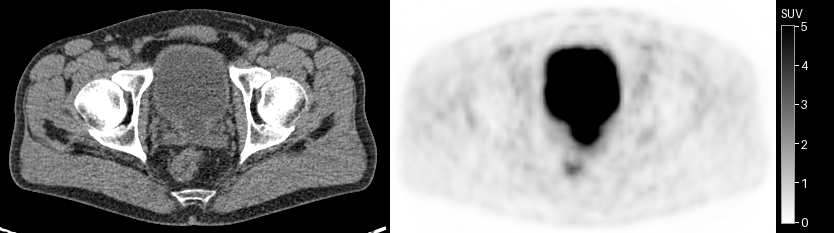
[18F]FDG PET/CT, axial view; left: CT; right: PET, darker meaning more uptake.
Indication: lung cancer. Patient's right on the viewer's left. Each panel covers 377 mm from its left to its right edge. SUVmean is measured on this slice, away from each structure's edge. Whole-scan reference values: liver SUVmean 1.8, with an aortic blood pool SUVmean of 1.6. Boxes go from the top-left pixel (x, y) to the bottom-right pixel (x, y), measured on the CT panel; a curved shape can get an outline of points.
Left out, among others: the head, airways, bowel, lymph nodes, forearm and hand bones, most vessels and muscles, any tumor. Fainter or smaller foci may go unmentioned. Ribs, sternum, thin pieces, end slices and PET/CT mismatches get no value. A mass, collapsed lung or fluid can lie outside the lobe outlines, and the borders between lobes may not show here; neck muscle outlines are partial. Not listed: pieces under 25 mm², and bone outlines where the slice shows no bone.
The slice passes through the pelvis.
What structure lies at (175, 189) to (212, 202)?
Coccyx or lowest sacrum.
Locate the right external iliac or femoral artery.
At (109, 47) to (118, 57).
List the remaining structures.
Left external iliac or femoral vein: (247, 47) to (258, 60)
Left femur: (257, 76) to (307, 127); mean SUV 0.5
Right gluteus medius: (24, 92) to (60, 148); mean SUV 0.8
Right gluteus minimus: (50, 110) to (83, 138)
Right pelvic bone around the acetabulum: (92, 67) to (152, 160); mean SUV 0.9
Bladder: (154, 46) to (228, 128); peak above the display maximum of SUV 5
Right iliopsoas muscle: (76, 50) to (109, 71); mean SUV 0.6
Left gluteus maximus: (216, 138) to (362, 209); mean SUV 0.5
Left gluteus minimus: (299, 76) to (328, 135); mean SUV 0.8
Left gluteus medius: (310, 87) to (349, 148); mean SUV 0.7
Left pelvic bone around the acetabulum: outline (229, 66) (238, 69) (260, 67) (269, 72) (271, 80) (268, 85) (252, 92) (252, 106) (257, 112) (258, 104) (258, 109) (267, 119) (292, 127) (282, 141) (252, 152) (241, 162) (247, 138) (247, 113) (244, 96) (230, 77); mean SUV 1.0
Left iliopsoas muscle: (262, 44) to (303, 69); mean SUV 0.6
Right external iliac or femoral vein: (119, 50) to (131, 63)
Right femur: (74, 79) to (126, 130); mean SUV 0.5
Right gluteus maximus: (24, 149) to (168, 211); mean SUV 0.5
Left external iliac or femoral artery: (258, 41) to (268, 51)
On PET there is increased uptake at (154, 48) to (229, 145), in or next to the bladder (peak above the display maximum of SUV 5).